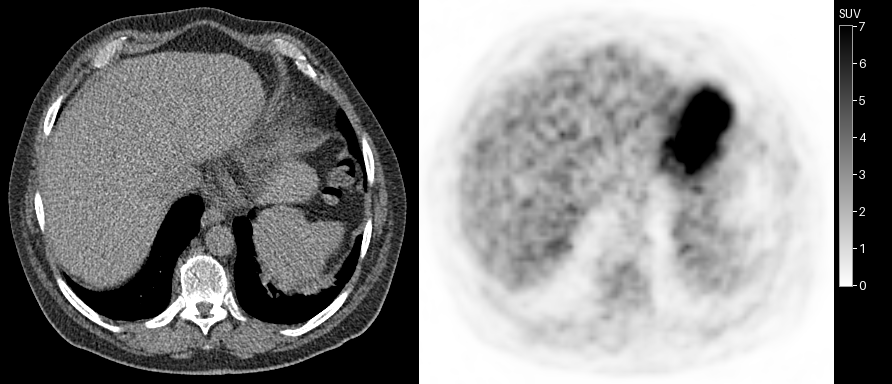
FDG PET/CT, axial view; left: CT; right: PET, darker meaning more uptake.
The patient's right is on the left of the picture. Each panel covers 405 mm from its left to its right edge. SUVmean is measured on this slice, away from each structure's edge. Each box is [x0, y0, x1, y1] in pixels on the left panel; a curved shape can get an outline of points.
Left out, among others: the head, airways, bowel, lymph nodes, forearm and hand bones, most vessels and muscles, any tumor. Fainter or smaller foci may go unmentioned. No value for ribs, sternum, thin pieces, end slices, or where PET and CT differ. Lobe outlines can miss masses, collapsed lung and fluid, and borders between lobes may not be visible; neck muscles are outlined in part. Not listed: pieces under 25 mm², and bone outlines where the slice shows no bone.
Level of the lung bases and upper abdomen.
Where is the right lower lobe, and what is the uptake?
Outline 194,195 202,201 199,228 174,259 170,295 164,309 151,317 130,320 108,317 91,308 69,285 68,279 83,289 98,293 128,286 148,265 155,239 172,207; SUVmean 0.7.
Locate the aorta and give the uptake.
At [205, 224, 234, 255]; SUVmean 1.6.
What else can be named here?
Right ribs: [45, 95, 62, 132] and [35, 192, 42, 228] and outline 57,278 94,313 101,323 117,327 116,331 95,322 81,312 61,291 and outline 179,297 182,298 184,304 168,322 153,328 145,325 155,316 166,311
Inferior vena cava: [160, 166, 201, 198]; SUVmean 2.2
Left ribs: [363, 138, 373, 180] and [362, 219, 371, 254] and outline 345,292 347,295 341,305 318,325 299,334 283,332 301,329 and [225, 293, 241, 318]
Liver: [43, 52, 264, 289] and [271, 161, 316, 201]; SUVmean 2.6
Left upper lobe: [339, 112, 358, 146]
Right deep back muscles: [135, 324, 199, 351]; SUVmean 1.1
Left lower lobe: outline 238,216 245,216 250,222 251,248 258,266 256,280 266,292 300,297 318,295 330,289 361,235 361,248 353,272 327,306 301,322 269,322 255,317 243,308 235,286 238,249 232,224 and [349, 146, 362, 163]; SUVmean 0.7
Left deep back muscles: [211, 323, 271, 352]; SUVmean 0.7
Vertebrae (parts of two levels): [180, 255, 225, 317] and [191, 313, 224, 334]; SUVmean 2.5
Spleen: [254, 207, 344, 289]; SUVmean 2.4